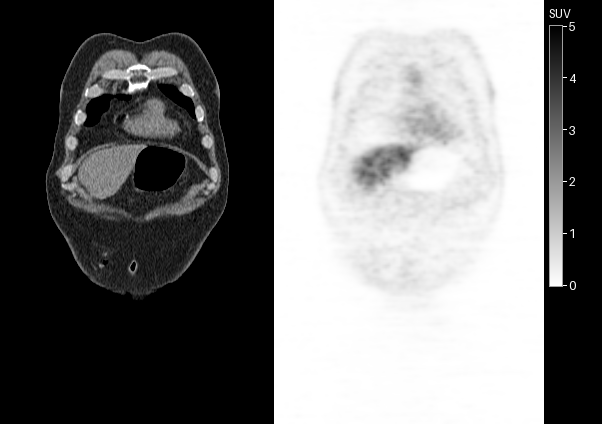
[18F]FDG PET/CT, coronal slice; left: CT; right: PET, darker meaning more uptake.
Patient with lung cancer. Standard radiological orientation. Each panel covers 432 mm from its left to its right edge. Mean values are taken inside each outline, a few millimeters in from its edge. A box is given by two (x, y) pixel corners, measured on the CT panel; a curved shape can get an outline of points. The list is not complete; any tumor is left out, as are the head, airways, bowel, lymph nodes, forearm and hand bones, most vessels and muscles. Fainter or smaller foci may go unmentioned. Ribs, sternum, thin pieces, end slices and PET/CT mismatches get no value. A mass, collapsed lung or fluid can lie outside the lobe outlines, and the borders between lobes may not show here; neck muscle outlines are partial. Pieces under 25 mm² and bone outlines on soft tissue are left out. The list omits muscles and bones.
The plane lies in the front part of the trunk.
Anatomy and uptake:
Liver: (79, 144)-(145, 198); mean SUV 2.2
Middle lobe of the right lung: (87, 101)-(107, 123)
Upper lobe of the left lung: outline (162, 88) (171, 88) (183, 98) (189, 99) (193, 109) (193, 117) (183, 106) (167, 97)
Upper lobe of the right lung: (91, 98)-(107, 102)
Stomach with its contents: (132, 144)-(185, 190); mean SUV 0.1
Right ventricle: (130, 101)-(178, 134); mean SUV 1.6